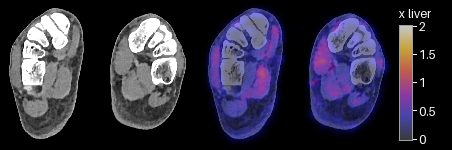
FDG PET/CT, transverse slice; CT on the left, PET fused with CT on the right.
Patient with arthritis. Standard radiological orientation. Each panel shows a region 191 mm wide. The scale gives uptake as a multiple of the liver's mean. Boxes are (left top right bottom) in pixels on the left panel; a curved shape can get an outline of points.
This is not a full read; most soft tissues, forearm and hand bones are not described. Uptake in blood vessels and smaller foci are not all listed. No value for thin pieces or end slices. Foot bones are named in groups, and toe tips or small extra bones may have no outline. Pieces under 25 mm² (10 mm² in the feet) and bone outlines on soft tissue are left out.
The slice passes through the ankles or feet.
The right metatarsals are at (51 13 68 31). The left tarsal bones are at (129 18 177 84), about 0.2 x liver. Right tarsal bones, (21 15 66 90), about 0.1 x liver.